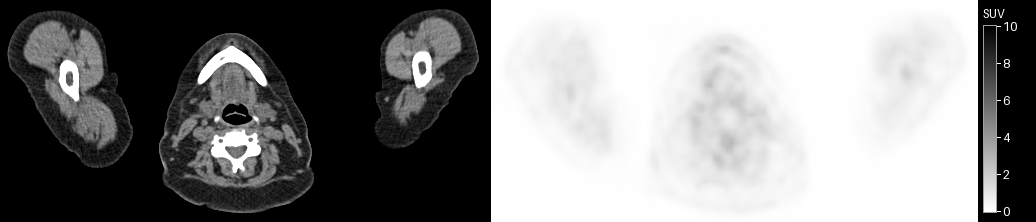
[18F]FDG PET/CT, axial slice; left: CT; right: PET, darker meaning more uptake.
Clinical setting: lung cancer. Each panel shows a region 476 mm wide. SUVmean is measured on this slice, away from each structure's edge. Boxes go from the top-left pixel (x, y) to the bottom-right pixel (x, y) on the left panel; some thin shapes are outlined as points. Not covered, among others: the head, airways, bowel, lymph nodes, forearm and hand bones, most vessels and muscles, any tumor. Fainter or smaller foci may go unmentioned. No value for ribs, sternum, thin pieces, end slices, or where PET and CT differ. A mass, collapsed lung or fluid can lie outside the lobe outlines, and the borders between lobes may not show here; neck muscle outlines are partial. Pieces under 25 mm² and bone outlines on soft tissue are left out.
Level of the middle cervical spine.
Anatomy and uptake:
- Left humerus: (412, 50) to (431, 87); SUVmean 1.1
- Right humerus: (59, 59) to (78, 100); SUVmean 0.9
- Cervical vertebra: (212, 131) to (259, 171); SUVmean 1.9